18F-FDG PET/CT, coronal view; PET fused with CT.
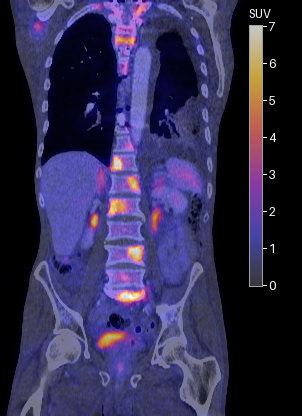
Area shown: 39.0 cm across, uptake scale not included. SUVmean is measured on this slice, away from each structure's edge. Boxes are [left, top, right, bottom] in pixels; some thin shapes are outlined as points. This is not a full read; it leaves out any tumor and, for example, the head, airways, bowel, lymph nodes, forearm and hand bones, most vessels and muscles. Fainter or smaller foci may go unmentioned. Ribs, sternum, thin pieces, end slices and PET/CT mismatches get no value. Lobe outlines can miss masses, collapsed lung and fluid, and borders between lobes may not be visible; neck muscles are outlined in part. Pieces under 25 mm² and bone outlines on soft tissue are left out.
The plane lies in the back part of the trunk.
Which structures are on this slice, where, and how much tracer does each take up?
The right adrenal is at [97, 167, 104, 192]. The bladder is at [97, 339, 105, 348]. Left kidney, [151, 186, 187, 214], mean SUV 1.8, above the liver. The right kidney is at [80, 227, 93, 248]. Liver, [42, 152, 98, 254], mean SUV 1.3. The lower lobe of the left lung is at [157, 58, 197, 111] and [153, 88, 161, 104] and [151, 109, 157, 128], mean SUV 0.4, well below the liver. Lower lobe of the right lung [42, 69, 113, 160] and [100, 92, 112, 117]: mean SUV 0.3, well below the liver. Upper lobe of the left lung: [156, 30, 190, 63]. Upper lobe of the right lung [49, 13, 113, 91]: mean SUV 0.3, well below the liver. The spleen is at [166, 157, 198, 192], mean SUV 2.0, above the liver. Aorta, [130, 47, 150, 141], mean SUV 1.2, similar to the liver. Left gluteus medius [191, 275, 218, 351]: mean SUV 0.5. Right gluteus medius, [21, 281, 42, 344], mean SUV 0.4. Left gluteus minimus [181, 304, 200, 351]: mean SUV 0.6. Right gluteus minimus [38, 290, 54, 340]: mean SUV 0.4. The left psoas muscle is at outline 142,199 145,199 150,219 152,243 154,244 157,265 159,266 160,284 153,282 150,273 147,238 144,233 146,214 141,209, mean SUV 0.7. Left iliopsoas muscle [164, 281, 186, 301]: mean SUV 0.9. Right iliopsoas muscle outline 102,210 105,210 102,273 87,303 82,310 76,310 65,303 57,293 54,277 55,274 58,275 61,286 67,292 73,294 78,291 83,280 85,264 89,259 97,237 97,225: mean SUV 0.7. Left iliac bone and acetabulum, outline 193,262 199,262 202,271 187,292 181,309 181,329 186,342 184,346 170,346 163,350 162,355 169,362 168,366 152,364 153,349 156,346 162,325 158,309 162,304 175,304 182,297 188,286 188,277 190,276, mean SUV 0.8. Left ischiopubic ramus: [130, 373, 140, 387]. Right iliac bone and acetabulum outline 41,260 47,262 51,282 56,293 68,307 77,311 82,317 82,329 89,354 87,359 84,357 84,350 80,346 78,348 78,345 73,340 65,336 56,336 53,333 56,323 54,305 43,283 36,278 34,273: mean SUV 0.7. Right ischiopubic ramus at [99, 371, 108, 385]. Sacrum [105, 287, 143, 301]: no mean, as the focus overlaps it. Left femur [161, 341, 220, 415]: mean SUV 0.4. Right femur, outline 62,334 71,335 77,339 80,347 77,359 74,363 61,364 47,373 42,386 38,415 20,415 26,401 40,385 40,379 46,370 46,349 51,339 54,335, mean SUV 0.4. The left humerus is at [212, 0, 216, 3]. Right humerus [28, 0, 52, 10]: mean SUV 0.4. Left scapula, outline 182,0 211,0 215,4 213,29 218,39 223,67 223,89 220,96 217,95 218,69 207,22 199,12 183,5, mean SUV 0.6. Right scapula outline 53,0 73,0 73,3 69,8 59,3 47,20 40,20 36,11 45,11 53,3: mean SUV 1.0. Vertebrae (parts of 14 levels), [144, 2, 150, 8] and [115, 28, 135, 33] and [115, 34, 134, 46] and [119, 47, 126, 59] and [118, 60, 126, 72] and [119, 112, 123, 117] and [115, 116, 128, 134] and [113, 137, 133, 151] and [111, 156, 136, 171] and [109, 174, 140, 194] and [107, 199, 143, 218] and [105, 221, 143, 239] and [104, 245, 143, 265] and [106, 268, 143, 286], mean SUV 1.9 outside the foci. The right ribs are at outline 89,4 96,4 97,6 98,4 99,10 97,8 87,10 67,25 67,22 75,13 and [109, 15, 112, 21] and [54, 32, 61, 42] and [45, 56, 51, 66] and [43, 79, 49, 89] and [42, 101, 47, 111] and [43, 120, 47, 132] and [38, 142, 42, 155] and [36, 167, 40, 177] and [39, 193, 42, 207]. Left ribs: [160, 4, 180, 18] and [191, 28, 197, 36] and [197, 45, 203, 53] and [201, 62, 206, 74] and [201, 84, 206, 96] and [203, 109, 206, 121] and [205, 127, 209, 141] and [207, 157, 211, 171] and [207, 184, 211, 198] and [204, 212, 208, 220].
On PET there is increased uptake at [98, 332, 123, 346], in or next to the bladder (SUV up to 6.3 here).
There is a focus of increased uptake in the spine (peak above the display maximum of SUV 7), at [111, 157, 121, 170]. There is a focus of increased uptake in the sacrum (peak above the display maximum of SUV 7), at [117, 290, 142, 301]. Focal uptake in the spine, at [128, 245, 141, 261]: peak above the display maximum of SUV 7. Focal uptake in the spine, at [128, 176, 137, 188]: SUV up to 6.4 here. There is a focus of increased uptake in the spine (SUV up to 6.2 here), at [109, 199, 124, 213]. There is a focus of increased uptake at the edge of the spine (SUV up to 5.7 here), at [116, 37, 135, 46].
There is increased uptake at [152, 212, 158, 228] and [91, 214, 97, 226] (highest among them: SUV up to 6.5 here).